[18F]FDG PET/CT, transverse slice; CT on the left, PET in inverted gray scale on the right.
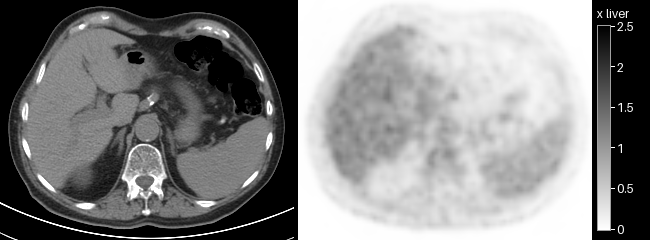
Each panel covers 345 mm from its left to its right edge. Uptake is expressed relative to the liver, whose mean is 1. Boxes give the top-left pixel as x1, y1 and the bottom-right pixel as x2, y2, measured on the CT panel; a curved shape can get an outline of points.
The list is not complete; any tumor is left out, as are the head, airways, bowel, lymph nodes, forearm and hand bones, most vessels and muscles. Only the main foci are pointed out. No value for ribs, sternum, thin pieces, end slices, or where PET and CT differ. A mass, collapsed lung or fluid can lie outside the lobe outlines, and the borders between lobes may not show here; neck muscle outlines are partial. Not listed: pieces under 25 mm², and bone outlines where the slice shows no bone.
Abdomen.
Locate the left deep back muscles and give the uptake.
At x1=152 y1=194 x2=196 y2=216; mean uptake 0.5 times the liver's.
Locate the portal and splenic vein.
Outline 101,96 103,96 103,101 109,111 106,114 90,114 80,117 85,111 95,109 98,98.
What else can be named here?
Left ribs: x1=254 y1=64 x2=263 y2=80 and x1=267 y1=101 x2=271 y2=114 and x1=266 y1=133 x2=271 y2=148 and x1=243 y1=172 x2=257 y2=186 and x1=196 y1=201 x2=214 y2=206
Left adrenal gland: x1=167 y1=132 x2=174 y2=154
Right ribs: x1=37 y1=65 x2=44 y2=82 and x1=23 y1=103 x2=27 y2=119 and x1=23 y1=139 x2=29 y2=157 and x1=38 y1=175 x2=53 y2=190 and x1=76 y1=203 x2=93 y2=208
Spleen: x1=176 y1=116 x2=267 y2=197; mean uptake 0.8 times the liver's
Right deep back muscles: x1=97 y1=195 x2=140 y2=217; mean uptake 0.4 times the liver's
Stomach: x1=175 y1=82 x2=201 y2=141 and x1=122 y1=50 x2=155 y2=85; mean uptake 0.4 times the liver's
Right adrenal gland: x1=112 y1=128 x2=125 y2=154
Inferior vena cava: x1=115 y1=119 x2=128 y2=126
Aorta: x1=135 y1=116 x2=159 y2=141; mean uptake 0.8 times the liver's
Liver: x1=28 y1=29 x2=138 y2=187; here 1.0 times the whole liver's mean
Vertebrae (parts of two levels): x1=123 y1=144 x2=164 y2=199 and x1=143 y1=209 x2=148 y2=213; mean uptake 0.8 times the liver's